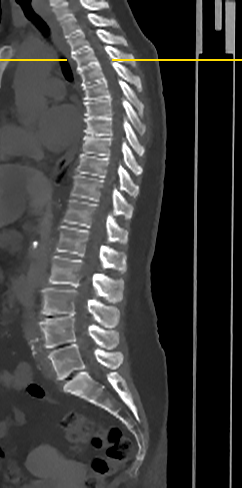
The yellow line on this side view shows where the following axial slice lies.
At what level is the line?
The line crosses the T4 vertebral body.
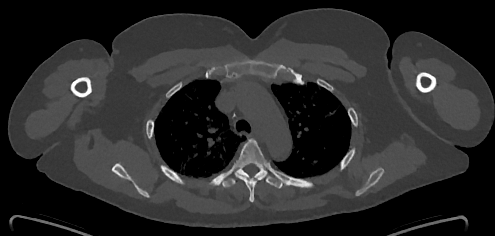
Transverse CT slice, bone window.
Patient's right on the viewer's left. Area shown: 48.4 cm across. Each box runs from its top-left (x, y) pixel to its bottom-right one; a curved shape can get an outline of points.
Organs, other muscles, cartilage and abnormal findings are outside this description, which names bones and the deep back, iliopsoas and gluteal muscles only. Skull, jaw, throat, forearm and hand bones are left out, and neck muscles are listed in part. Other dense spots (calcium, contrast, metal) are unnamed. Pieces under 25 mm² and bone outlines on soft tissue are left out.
Anatomy:
- T4 vertebra: (238, 138) to (265, 166) and (235, 172) to (265, 202)
- Part of T5: (267, 176) to (282, 188) and (223, 178) to (234, 186) and (255, 166) to (266, 175) and (237, 169) to (248, 175)
- Left 1st rib: (290, 69) to (303, 85)
- Left 2nd rib: (317, 79) to (333, 92)
- Left 3rd rib: (348, 109) to (357, 128)
- Left 4th rib: (338, 150) to (353, 171)
- Left 5th rib: outline (267, 162) (275, 171) (292, 178) (312, 182) (313, 185) (303, 187) (284, 184) (268, 171) (265, 165)
- Right 1st rib: (204, 69) to (213, 78)
- Right 2nd rib: (166, 84) to (180, 98)
- Right 3rd rib: (146, 121) to (154, 138)
- Right 4th rib: (163, 167) to (185, 183)
- Right 5th rib: (205, 162) to (237, 185)
- Sternum: (225, 59) to (278, 77)
- Left humerus: (416, 71) to (436, 93)
- Right humerus: (70, 77) to (91, 97)
- Left scapula: (358, 167) to (384, 194)
- Right scapula: outline (115, 164) (120, 164) (135, 185) (139, 189) (145, 190) (148, 196) (141, 196) (128, 180) (119, 179) (112, 171) (112, 167)
- Left deep back muscles: (257, 183) to (288, 202)
- Right deep back muscles: (215, 183) to (246, 202)